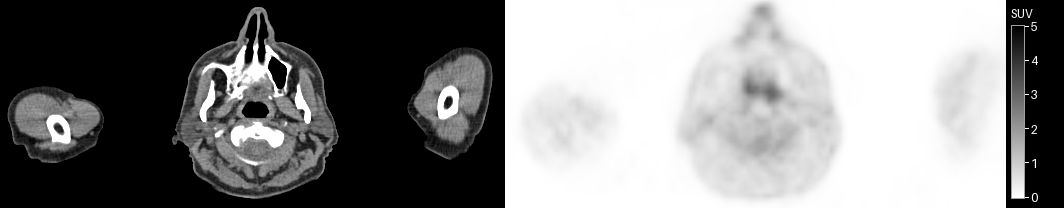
FDG PET/CT, axial view; left: CT; right: PET, darker meaning more uptake.
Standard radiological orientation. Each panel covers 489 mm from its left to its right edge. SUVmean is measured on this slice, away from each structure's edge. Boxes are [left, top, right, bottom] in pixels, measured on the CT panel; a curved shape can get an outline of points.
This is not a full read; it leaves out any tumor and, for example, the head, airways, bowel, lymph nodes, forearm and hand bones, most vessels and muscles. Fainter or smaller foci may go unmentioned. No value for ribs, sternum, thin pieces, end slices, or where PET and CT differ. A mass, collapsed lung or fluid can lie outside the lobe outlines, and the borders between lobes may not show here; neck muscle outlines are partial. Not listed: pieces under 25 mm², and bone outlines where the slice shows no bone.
Level of the upper cervical spine.
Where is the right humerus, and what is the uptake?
At [47, 114, 70, 143]; SUVmean about 0.6.
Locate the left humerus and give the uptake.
At [437, 85, 458, 119]; SUVmean about 0.7.
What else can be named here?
Cervical vertebrae (parts of two levels): [231, 125, 245, 144] and [244, 125, 276, 146] and [215, 130, 222, 137] and [277, 131, 282, 144] and [243, 159, 257, 164]
A focus of increased uptake lies at the level of the upper neck, near the midline, in front of the spine, at [241, 83, 252, 93]; peak SUV 3.0 in this picture. There is a focus of increased uptake at the level of the upper neck, near the midline, in front of the spine (peak SUV 3.0 in this picture), at [258, 86, 271, 99].